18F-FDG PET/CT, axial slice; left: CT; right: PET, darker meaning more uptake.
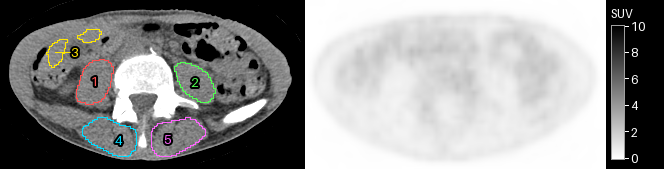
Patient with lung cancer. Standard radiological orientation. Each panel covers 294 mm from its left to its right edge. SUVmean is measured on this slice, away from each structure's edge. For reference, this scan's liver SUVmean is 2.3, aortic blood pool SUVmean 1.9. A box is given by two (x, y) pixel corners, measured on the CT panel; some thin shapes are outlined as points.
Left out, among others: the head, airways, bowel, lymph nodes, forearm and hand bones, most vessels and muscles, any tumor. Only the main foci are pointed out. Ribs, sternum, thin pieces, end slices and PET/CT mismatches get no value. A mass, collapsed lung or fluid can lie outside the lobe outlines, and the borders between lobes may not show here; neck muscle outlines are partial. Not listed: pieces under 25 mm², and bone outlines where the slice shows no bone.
Level of the iliac crests.
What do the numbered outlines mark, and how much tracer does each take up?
1: right psoas muscle, mean SUV 0.7
2: left psoas muscle, mean SUV 0.8
3: liver
4: right paraspinal muscles, mean SUV 0.7
5: left paraspinal muscles, mean SUV 0.7
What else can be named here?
Right kidney: (63, 86)-(70, 91)
Left common iliac artery: (149, 45)-(161, 54)
Left iliac bone: (223, 99)-(265, 122); mean SUV 1.2
Vertebrae (parts of two levels): (112, 55)-(198, 118) and (154, 108)-(168, 116) and (117, 109)-(136, 121) and (139, 137)-(145, 145); mean SUV 1.9